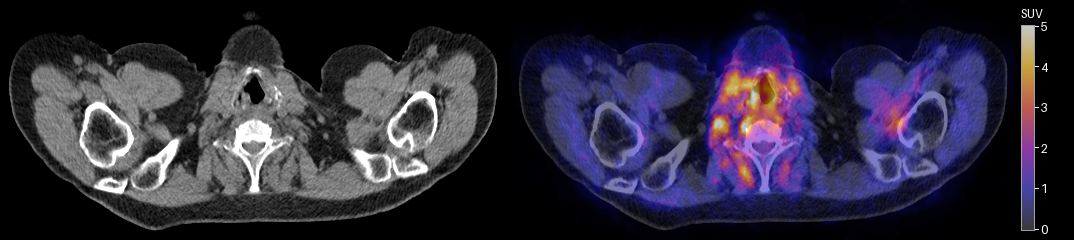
FDG PET/CT, transverse slice; left: CT; right: fused PET/CT.
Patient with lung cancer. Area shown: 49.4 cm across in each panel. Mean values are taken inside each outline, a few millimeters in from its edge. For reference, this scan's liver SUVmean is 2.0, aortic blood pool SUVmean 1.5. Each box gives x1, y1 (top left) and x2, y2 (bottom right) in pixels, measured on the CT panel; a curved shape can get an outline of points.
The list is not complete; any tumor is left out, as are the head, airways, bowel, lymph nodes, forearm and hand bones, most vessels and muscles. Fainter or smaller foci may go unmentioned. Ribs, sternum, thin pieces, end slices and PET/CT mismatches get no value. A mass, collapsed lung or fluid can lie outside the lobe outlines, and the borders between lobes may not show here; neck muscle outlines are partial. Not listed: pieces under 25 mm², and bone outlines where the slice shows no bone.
The slice passes through the lower neck.
[{"structure": "right thyroid lobe", "location": "x1=222 y1=94 x2=232 y2=110"}, {"structure": "left deep back muscles (part)", "location": "x1=263 y1=157 x2=293 y2=189", "uptake": "SUVmean 1.7"}, {"structure": "right deep back muscles (part)", "location": "x1=214 y1=157 x2=244 y2=187"}, {"structure": "left clavicle", "location": "x1=351 y1=149 x2=391 y2=181", "uptake": "SUVmean 0.6"}, {"structure": "right clavicle", "location": "x1=134 y1=137 x2=180 y2=187", "uptake": "SUVmean 0.5"}, {"structure": "left humerus", "location": "x1=387 y1=91 x2=437 y2=154", "uptake": "SUVmean 0.5"}, {"structure": "right humerus", "location": "x1=79 y1=102 x2=133 y2=167", "uptake": "SUVmean 0.4"}, {"structure": "left scapula", "location": "x1=391 y1=157 x2=426 y2=177", "uptake": "SUVmean 0.5"}, {"structure": "right scapula", "location": "x1=96 y1=178 x2=125 y2=193", "uptake": "SUVmean 0.6"}, {"structure": "cervical vertebrae (parts of two levels)", "location": "x1=239 y1=120 x2=269 y2=135 and outline 268,128 270,139 285,136 292,139 262,159 256,180 258,190 251,192 253,179 247,163 241,156 214,142 235,142 236,130 245,136 261,136", "uptake": "SUVmean 1.5"}]
Increased uptake in the lower neck, near the midline, next to the spine covers x1=211 y1=71 x2=289 y2=136 (peak above SUV 5, the top of the scale). A focus of increased uptake lies in the lower neck, far right of the midline, at x1=202 y1=116 x2=219 y2=138; peak above SUV 5, the top of the scale. A focus of increased uptake lies in the right deep back muscles, at x1=229 y1=164 x2=242 y2=184; peak SUV 4.6 in this picture. Focal uptake in the left arm or shoulder, at x1=381 y1=111 x2=390 y2=127: peak SUV 3.7 in this picture. A focus of increased uptake lies in the lower neck, right of the midline, next to the right deep back muscles and the spine, at x1=224 y1=153 x2=231 y2=157; peak SUV 3.4 in this picture.